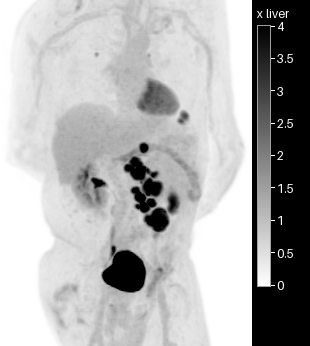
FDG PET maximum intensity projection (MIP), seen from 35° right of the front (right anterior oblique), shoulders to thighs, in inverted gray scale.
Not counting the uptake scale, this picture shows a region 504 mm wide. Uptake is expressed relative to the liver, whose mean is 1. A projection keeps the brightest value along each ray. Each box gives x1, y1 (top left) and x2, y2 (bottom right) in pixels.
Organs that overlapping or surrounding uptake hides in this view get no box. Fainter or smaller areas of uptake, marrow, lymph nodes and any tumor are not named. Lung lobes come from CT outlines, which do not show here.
Heart x1=113 y1=67 x2=183 y2=123: peak uptake 3.0 times the liver's mean. The liver is at x1=51 y1=103 x2=168 y2=197, projected value about 1.2 x the liver's mean. The right kidney is at x1=69 y1=161 x2=113 y2=219, peak over 4 x liver, where the scale ends. Urinary bladder, x1=99 y1=249 x2=150 y2=294, peak over 4 x liver, where the scale ends.
A focus of increased uptake lies over the spleen, at x1=139 y1=142 x2=148 y2=153; peak over 4 x liver, where the scale ends. Focal uptake over the left iliopsoas, at x1=122 y1=162 x2=133 y2=172: peak over 4 x liver, where the scale ends. There is a focus of increased uptake over the left lower lobe (peak uptake 2.9 times the liver's mean), at x1=176 y1=110 x2=189 y2=124.
Further areas of uptake project over the abdomen or pelvis at x1=129 y1=187 x2=170 y2=232, x1=128 y1=156 x2=164 y2=197, x1=166 y1=191 x2=180 y2=213 and x1=109 y1=244 x2=116 y2=257; highest among them: peak over 4 x liver, where the scale ends.